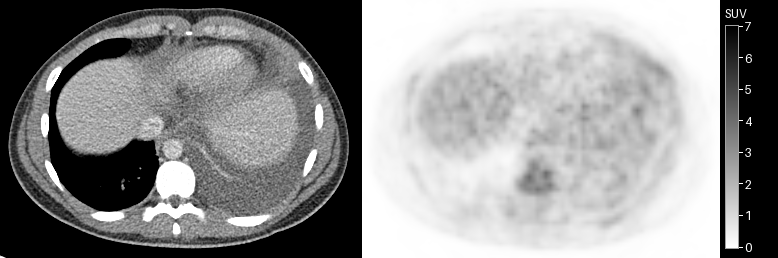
[18F]FDG PET/CT, axial slice; left: CT; right: PET, darker meaning more uptake.
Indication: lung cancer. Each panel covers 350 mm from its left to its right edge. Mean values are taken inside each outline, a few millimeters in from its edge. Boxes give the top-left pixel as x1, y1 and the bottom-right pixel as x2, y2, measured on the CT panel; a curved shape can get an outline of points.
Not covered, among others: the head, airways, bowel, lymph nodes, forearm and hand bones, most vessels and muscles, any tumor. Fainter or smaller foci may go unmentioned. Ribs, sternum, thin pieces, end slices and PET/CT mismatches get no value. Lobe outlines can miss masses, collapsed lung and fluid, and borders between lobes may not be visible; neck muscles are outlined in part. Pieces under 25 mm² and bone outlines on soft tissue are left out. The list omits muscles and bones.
Level of the lung bases and upper abdomen.
Structures:
- Liver: x1=55 y1=59 x2=148 y2=152 and x1=212 y1=93 x2=275 y2=142; mean SUV 1.9
- Lower lobe of the right lung: outline 71,62 80,67 65,80 54,102 53,118 59,136 69,150 80,156 107,156 121,150 131,140 153,142 158,169 150,189 138,203 115,210 95,209 72,195 57,175 49,146 51,91; mean SUV 0.6
- Middle lobe of the right lung: x1=72 y1=39 x2=128 y2=67
- Spleen: x1=225 y1=93 x2=295 y2=164; mean SUV 2.0
- Heart muscle: x1=205 y1=57 x2=255 y2=99; mean SUV 1.3
- Right ventricle: x1=156 y1=45 x2=241 y2=90; mean SUV 1.4
- Aorta: x1=162 y1=139 x2=182 y2=158; mean SUV 1.6
- IVC: x1=137 y1=116 x2=164 y2=139; mean SUV 1.1